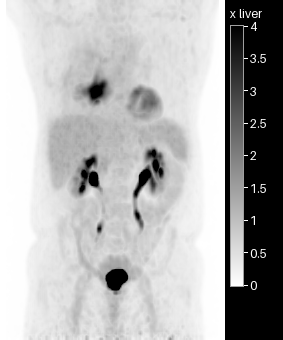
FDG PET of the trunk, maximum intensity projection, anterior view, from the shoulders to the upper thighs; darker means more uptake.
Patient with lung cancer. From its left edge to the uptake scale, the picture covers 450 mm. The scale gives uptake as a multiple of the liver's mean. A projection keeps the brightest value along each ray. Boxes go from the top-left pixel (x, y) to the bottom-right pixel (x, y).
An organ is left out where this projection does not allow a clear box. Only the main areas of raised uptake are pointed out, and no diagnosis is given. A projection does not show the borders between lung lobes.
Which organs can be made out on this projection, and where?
Visible uptake, head to foot:
- Heart: (93, 79) to (164, 123); up to 2.8 x liver
- Liver: (47, 112) to (141, 190); around 1.1 on the scale as projected
- Spleen: (143, 117) to (187, 165); around 1.1 on the scale as projected
- Left kidney: (137, 144) to (171, 198); peak above the display maximum of 4 x liver
- Right kidney: (65, 152) to (101, 200); peak above the display maximum of 4 x liver
- Bladder: (103, 272) to (128, 295); peak above the display maximum of 4 x liver
An area of increased uptake lies in the chest, right of the midline, covering (75, 69) to (110, 105); peak above the display maximum of 4 x liver.
Further increased uptake at (133, 209) to (143, 228) (peak above the display maximum of 4 x liver) lies outside the named organs, though on this projection it may overlap them. There is also increased uptake at (105, 267) to (128, 280) and (96, 224) to (102, 233) on this projection (brightest of these: peak above the display maximum of 4 x liver).